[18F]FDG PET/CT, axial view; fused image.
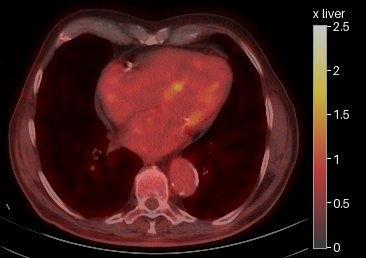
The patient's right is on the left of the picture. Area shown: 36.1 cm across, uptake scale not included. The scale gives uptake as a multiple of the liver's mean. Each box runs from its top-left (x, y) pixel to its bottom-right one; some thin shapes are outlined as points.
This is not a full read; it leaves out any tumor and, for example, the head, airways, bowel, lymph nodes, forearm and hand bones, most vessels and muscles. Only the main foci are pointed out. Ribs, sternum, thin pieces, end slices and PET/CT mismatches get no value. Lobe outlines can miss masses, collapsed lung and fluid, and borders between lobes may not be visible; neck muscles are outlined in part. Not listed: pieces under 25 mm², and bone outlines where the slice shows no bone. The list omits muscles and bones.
Chest.
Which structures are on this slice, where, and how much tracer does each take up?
The left lower lobe is at (183, 112) to (266, 217), mean uptake 0.2 times the liver's. Right lower lobe (38, 131) to (141, 216): mean uptake 0.2 times the liver's. Right middle lobe (35, 34) to (110, 143): mean uptake 0.2 times the liver's. The left upper lobe is at (216, 52) to (265, 124) and (214, 34) to (232, 51), mean uptake 0.2 times the liver's. Myocardium, outline (204, 57) (216, 57) (225, 61) (231, 72) (231, 84) (224, 103) (212, 121) (205, 127) (196, 129) (189, 125) (199, 119) (215, 101) (223, 82) (221, 69) (213, 63) (202, 65) (176, 90) (160, 95) (159, 92) (184, 67), mean uptake 0.8 times the liver's. Left atrium, (121, 110) to (185, 156), mean uptake 0.8 times the liver's. Right atrium (97, 65) to (151, 123): mean uptake 0.8 times the liver's. Left ventricle (158, 64) to (222, 124): mean uptake 0.8 times the liver's. Right ventricle (137, 48) to (204, 94): mean uptake 0.7 times the liver's. Aorta (169, 158) to (196, 196): mean uptake 0.8 times the liver's.